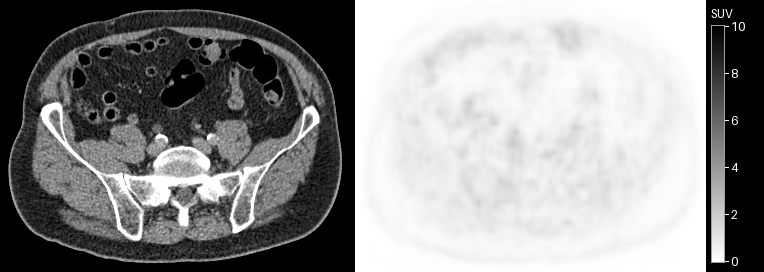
18F-FDG PET/CT, axial slice; left: CT; right: PET, darker meaning more uptake.
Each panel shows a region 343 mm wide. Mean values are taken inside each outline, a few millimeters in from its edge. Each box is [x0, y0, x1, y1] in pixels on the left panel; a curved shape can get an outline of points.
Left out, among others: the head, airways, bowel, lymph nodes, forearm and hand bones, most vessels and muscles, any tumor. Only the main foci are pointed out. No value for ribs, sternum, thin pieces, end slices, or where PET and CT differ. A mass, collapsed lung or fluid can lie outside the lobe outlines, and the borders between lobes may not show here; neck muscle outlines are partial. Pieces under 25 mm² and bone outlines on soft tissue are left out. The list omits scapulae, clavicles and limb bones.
Pelvic level.
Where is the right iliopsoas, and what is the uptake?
At [66, 124, 144, 171]; SUVmean 0.8.
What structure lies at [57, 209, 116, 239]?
Right gluteus maximus, SUVmean 0.6.
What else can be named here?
Right iliac vein: [146, 143, 161, 155]
Right gluteus medius: [31, 129, 110, 217]; SUVmean 0.7
Left iliac artery: [206, 133, 216, 143]
Right hip bone: outline 54,101 61,104 65,137 78,154 102,172 121,173 125,188 142,210 141,237 138,240 131,239 117,228 113,203 99,176 71,154 43,122 43,107; SUVmean 1.0
Right iliac artery: [156, 133, 165, 143]
Left iliac vein: [193, 138, 212, 154]
Right deep back muscles: [145, 209, 179, 242]; SUVmean 0.7
Sacrum: [125, 170, 241, 205] and [171, 200, 195, 225]; SUVmean 1.1
Vertebra: [154, 147, 209, 168]
Left deep back muscles: [191, 207, 225, 239]; SUVmean 0.7
Left gluteus medius: [259, 130, 316, 209]; SUVmean 0.7
Left gluteus maximus: [265, 212, 281, 220]
Left iliopsoas: [217, 118, 299, 165]; SUVmean 0.8
Left hip bone: outline 308,106 315,107 318,122 292,148 273,159 256,187 252,222 233,232 231,209 242,182 243,169 267,163 293,141 302,125 303,109; SUVmean 0.9